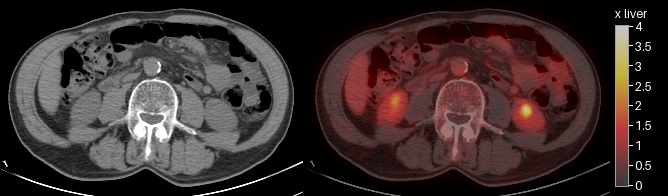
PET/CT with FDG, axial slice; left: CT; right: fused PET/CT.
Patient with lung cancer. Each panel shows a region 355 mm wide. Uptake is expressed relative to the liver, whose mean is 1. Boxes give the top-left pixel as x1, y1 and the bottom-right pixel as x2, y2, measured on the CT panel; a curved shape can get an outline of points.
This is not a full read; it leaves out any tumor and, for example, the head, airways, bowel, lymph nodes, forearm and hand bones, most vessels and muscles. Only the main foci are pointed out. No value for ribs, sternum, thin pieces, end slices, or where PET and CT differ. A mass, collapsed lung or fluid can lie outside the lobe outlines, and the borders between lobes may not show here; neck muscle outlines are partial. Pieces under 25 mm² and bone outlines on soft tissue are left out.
Abdomen.
[{"structure": "left kidney", "location": "x1=205 y1=99 x2=238 y2=130", "uptake": "mean uptake 1.7 times the liver's"}, {"structure": "right kidney", "location": "x1=71 y1=91 x2=99 y2=123", "uptake": "mean uptake 1.6 times the liver's"}, {"structure": "liver", "location": "x1=38 y1=51 x2=61 y2=114", "uptake": "mean uptake on this slice 0.9 times the whole liver's mean"}, {"structure": "aorta", "location": "x1=143 y1=58 x2=160 y2=74", "uptake": "mean uptake 0.9 times the liver's"}, {"structure": "inferior vena cava", "location": "x1=125 y1=73 x2=139 y2=80"}, {"structure": "left deep back muscles", "location": "x1=154 y1=136 x2=210 y2=172", "uptake": "mean uptake 0.3 times the liver's"}, {"structure": "right deep back muscles", "location": "x1=91 y1=134 x2=142 y2=169", "uptake": "mean uptake 0.3 times the liver's"}, {"structure": "left psoas", "location": "x1=180 y1=89 x2=202 y2=126", "uptake": "mean uptake 0.2 times the liver's"}, {"structure": "right psoas", "location": "x1=99 y1=87 x2=125 y2=120", "uptake": "mean uptake 0.3 times the liver's"}, {"structure": "vertebrae (parts of two levels)", "location": "outline 152,79 164,81 172,88 177,100 175,119 195,133 174,126 166,140 160,129 154,126 147,153 148,128 145,125 133,137 125,122 115,122 128,113 130,97 136,86 and x1=137 y1=128 x2=145 y2=137 and x1=155 y1=130 x2=161 y2=139", "uptake": "mean uptake 0.6 times the liver's"}]
Increased uptake in or close to the left kidney lies at x1=214 y1=104 x2=224 y2=117; peak uptake 3.9 times the liver's mean. Increased uptake in or close to the right kidney lies at x1=85 y1=96 x2=91 y2=104; peak uptake 2.4 times the liver's mean.